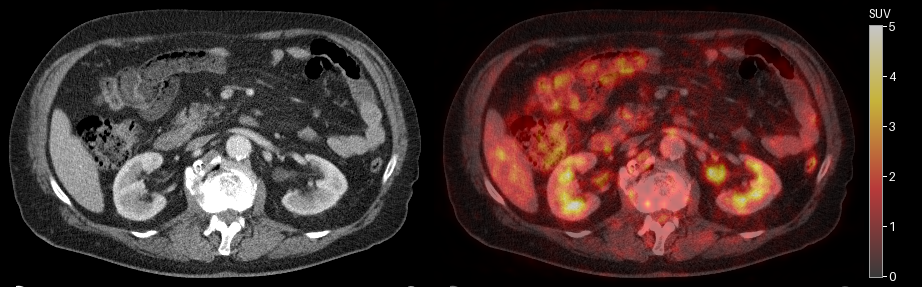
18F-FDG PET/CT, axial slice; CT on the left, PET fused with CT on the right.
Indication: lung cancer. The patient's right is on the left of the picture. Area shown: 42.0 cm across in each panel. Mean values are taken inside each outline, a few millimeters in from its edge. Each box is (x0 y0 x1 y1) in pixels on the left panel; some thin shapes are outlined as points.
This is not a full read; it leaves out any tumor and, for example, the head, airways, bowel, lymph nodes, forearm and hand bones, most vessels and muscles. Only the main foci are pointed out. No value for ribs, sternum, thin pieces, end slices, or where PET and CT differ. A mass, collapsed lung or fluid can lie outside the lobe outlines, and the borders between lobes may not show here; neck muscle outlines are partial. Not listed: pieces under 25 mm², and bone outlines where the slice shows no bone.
The slice passes through the abdomen.
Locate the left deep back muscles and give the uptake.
At (234 226 301 259); SUVmean about 0.9.
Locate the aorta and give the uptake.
At (225 135 250 159); SUVmean about 1.4.
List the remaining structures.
Right psoas: (186 192 198 213)
Left kidney: (282 154 347 214); SUVmean about 2.5
Liver: (49 108 104 213); SUVmean about 1.8
Left psoas: (256 185 262 211)
Vertebrae (parts of two levels): (211 157 219 162) and (201 171 255 211) and (205 215 216 233) and (240 217 244 224) and (216 222 239 254); SUVmean about 1.3
Right deep back muscles: (150 226 218 259); SUVmean about 0.8
Right kidney: (113 152 167 221); SUVmean about 2.7
Pancreas: (174 103 218 134); SUVmean about 1.4
Right ribs: (51 178 70 205) and (133 231 156 236)
Inferior vena cava: (188 135 207 148)
Left ribs: (383 157 395 182) and (307 231 327 236)
On PET there is increased uptake at (305 198 311 202) and (317 192 324 196), in or next to the left kidney (brightest of these: peak SUV 4.9 in this picture). Increased uptake in or close to the right kidney lies at (131 172 136 178) and (132 201 147 209); brightest of these: peak SUV 4.9 in this picture.